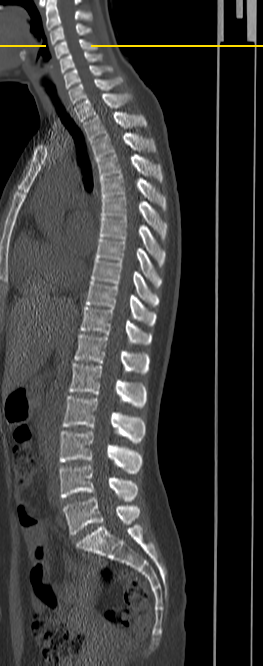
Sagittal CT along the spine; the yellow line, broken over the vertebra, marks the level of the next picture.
Level: C4.
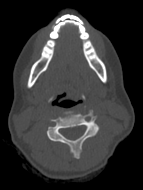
Transverse CT slice, bone window.
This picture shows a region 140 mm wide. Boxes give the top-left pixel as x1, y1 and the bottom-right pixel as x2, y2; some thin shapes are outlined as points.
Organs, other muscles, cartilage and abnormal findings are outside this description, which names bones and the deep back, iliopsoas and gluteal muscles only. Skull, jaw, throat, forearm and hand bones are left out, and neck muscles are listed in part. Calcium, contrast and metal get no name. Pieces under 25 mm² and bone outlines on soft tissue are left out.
| Structure | Location |
|---|---|
| C4 vertebra | outline 89,110 92,116 96,116 98,130 82,141 77,158 67,143 51,140 46,131 48,127 56,126 51,119 68,118 79,113 87,115 |